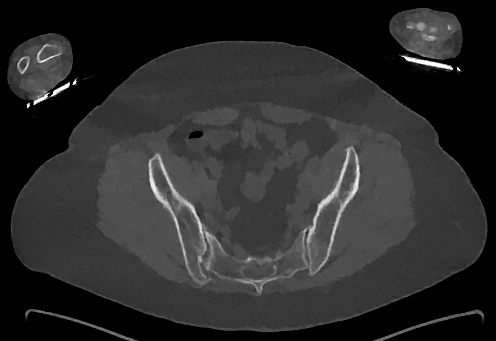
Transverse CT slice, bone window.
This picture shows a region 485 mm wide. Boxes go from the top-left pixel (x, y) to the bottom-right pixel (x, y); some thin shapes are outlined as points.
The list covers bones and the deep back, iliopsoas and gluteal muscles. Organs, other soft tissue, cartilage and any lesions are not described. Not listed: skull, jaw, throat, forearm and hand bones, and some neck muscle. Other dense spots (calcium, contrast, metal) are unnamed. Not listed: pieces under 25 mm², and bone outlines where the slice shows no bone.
Pelvic level.
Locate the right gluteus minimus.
Outline (135, 153) (142, 156) (146, 181) (168, 217) (155, 211) (135, 189) (131, 171) (131, 158).
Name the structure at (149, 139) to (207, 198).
Right iliopsoas.
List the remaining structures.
Right gluteus maximus: outline (103, 219) (117, 229) (145, 238) (180, 267) (190, 281) (178, 281) (158, 271) (109, 234) (104, 229)
Left gluteus medius: outline (383, 144) (391, 145) (404, 165) (410, 184) (407, 201) (399, 211) (372, 224) (337, 249) (341, 229) (377, 183) (375, 158) (377, 147)
Right ilium: outline (156, 152) (162, 157) (172, 183) (194, 207) (203, 227) (208, 247) (206, 265) (201, 269) (205, 282) (193, 279) (187, 269) (172, 215) (153, 194) (149, 161)
Left ilium: outline (348, 146) (354, 146) (358, 158) (358, 188) (344, 207) (326, 262) (312, 274) (307, 259) (307, 230) (313, 225) (319, 201) (338, 179)
Left gluteus maximus: outline (403, 213) (410, 216) (410, 226) (402, 237) (348, 274) (323, 283) (312, 283) (343, 253)
Right gluteus medius: (100, 158) to (179, 255)
Right deep back muscles: (228, 282) to (250, 291)
Left iliopsoas: (301, 130) to (356, 195)
Left deep back muscles: (271, 282) to (288, 289)
Left gluteus minimus: (348, 145) to (376, 208)
Sacrum: (206, 232) to (307, 292)